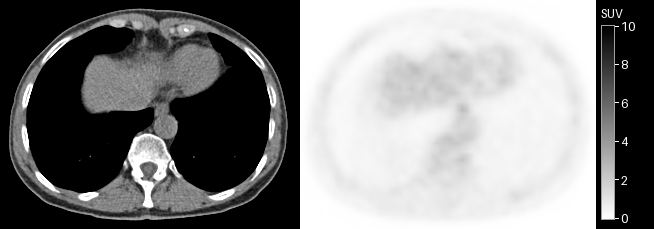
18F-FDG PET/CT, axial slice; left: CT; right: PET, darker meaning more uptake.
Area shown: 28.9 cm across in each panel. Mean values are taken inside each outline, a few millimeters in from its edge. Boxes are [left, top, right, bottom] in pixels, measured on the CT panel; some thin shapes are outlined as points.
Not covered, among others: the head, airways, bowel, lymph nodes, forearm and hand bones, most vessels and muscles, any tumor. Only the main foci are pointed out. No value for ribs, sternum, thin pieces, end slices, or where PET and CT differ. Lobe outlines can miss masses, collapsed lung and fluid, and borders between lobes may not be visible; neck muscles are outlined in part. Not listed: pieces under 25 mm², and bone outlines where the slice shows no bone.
Lower chest and upper abdomen.
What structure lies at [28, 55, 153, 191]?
Right lower lobe, SUVmean 0.4.
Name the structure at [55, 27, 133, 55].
Right middle lobe, SUVmean 0.3.
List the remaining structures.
Inferior vena cava: [122, 91, 151, 110]; SUVmean 1.6
Myocardium: [183, 47, 221, 94]
Left deep back muscles: [154, 182, 201, 207]; SUVmean 0.7
Right ribs: [43, 39, 67, 61] and [23, 85, 31, 107] and [21, 127, 28, 150] and [37, 173, 57, 192] and [80, 192, 97, 200]
Right deep back muscles: [98, 182, 142, 207]; SUVmean 0.8
Left upper lobe: [211, 35, 251, 66]
Liver: [85, 58, 157, 109]; SUVmean 1.9
Left ribs: [246, 48, 264, 67] and [268, 87, 274, 106] and [269, 121, 273, 138] and [251, 156, 265, 180] and [169, 161, 177, 174] and [209, 190, 231, 200]
Aorta: [154, 115, 177, 138]; SUVmean 1.6
Right ventricle: [162, 44, 201, 81]; SUVmean 1.3
Left lower lobe: [171, 62, 268, 191]; SUVmean 0.4
Vertebrae (parts of two levels): [128, 135, 170, 178] and [134, 176, 154, 206]; SUVmean 1.8
Left ventricle: [195, 53, 214, 80]